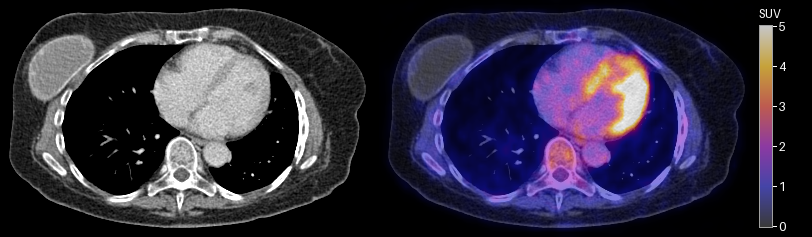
FDG PET/CT, axial view; CT on the left, PET fused with CT on the right.
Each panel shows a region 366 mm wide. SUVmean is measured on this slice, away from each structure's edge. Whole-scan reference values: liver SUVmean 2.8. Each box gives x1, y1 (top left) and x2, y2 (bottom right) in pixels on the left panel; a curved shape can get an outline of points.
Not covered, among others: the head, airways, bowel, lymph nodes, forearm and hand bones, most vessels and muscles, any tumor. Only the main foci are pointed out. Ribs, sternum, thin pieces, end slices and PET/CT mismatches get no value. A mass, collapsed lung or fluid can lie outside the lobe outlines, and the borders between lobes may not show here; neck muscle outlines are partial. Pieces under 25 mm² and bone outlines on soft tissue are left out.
The slice passes through the chest.
Left lower lobe, x1=210 y1=116 x2=297 y2=193, SUVmean 0.7, well below the liver. Right lower lobe, x1=63 y1=109 x2=177 y2=195, SUVmean 0.7, well below the liver. The right middle lobe is at x1=66 y1=45 x2=180 y2=118, SUVmean 0.4, well below the liver. Left upper lobe, x1=266 y1=74 x2=297 y2=118, SUVmean 0.7, well below the liver. Myocardium outline 240,56 252,57 263,66 269,80 269,98 259,121 248,130 235,133 232,128 242,123 257,104 260,91 257,74 248,65 241,65 225,82 207,88 203,96 203,86 224,63: SUVmean 4.9, above the liver. Left atrium x1=189 y1=103 x2=231 y2=135: SUVmean 2.0, below the liver. The right atrium is at x1=152 y1=68 x2=200 y2=122, SUVmean 1.7, below the liver. The left ventricle is at x1=204 y1=66 x2=259 y2=127, SUVmean 3.4, above the liver. Right ventricle x1=178 y1=43 x2=240 y2=90: SUVmean 1.6, below the liver. Aorta, x1=203 y1=142 x2=229 y2=167, SUVmean 1.8, below the liver. Left deep back muscles, x1=184 y1=193 x2=223 y2=210, SUVmean 0.8. The right deep back muscles are at x1=140 y1=193 x2=176 y2=212, SUVmean 1.0. Left scapula: x1=303 y1=157 x2=315 y2=167. The right scapula is at x1=43 y1=153 x2=65 y2=174. Sternum: x1=173 y1=30 x2=201 y2=42. Vertebrae (parts of two levels) x1=149 y1=137 x2=216 y2=195 and x1=177 y1=193 x2=183 y2=207: SUVmean 2.3. The right ribs are at x1=87 y1=51 x2=112 y2=71 and x1=61 y1=91 x2=71 y2=104 and x1=55 y1=111 x2=63 y2=125 and x1=56 y1=134 x2=63 y2=153 and x1=70 y1=165 x2=86 y2=185 and x1=110 y1=191 x2=139 y2=201. Left ribs at x1=257 y1=46 x2=282 y2=67 and x1=295 y1=92 x2=303 y2=111 and x1=298 y1=120 x2=306 y2=141 and x1=295 y1=140 x2=303 y2=162 and x1=267 y1=168 x2=289 y2=192 and x1=211 y1=184 x2=240 y2=199.